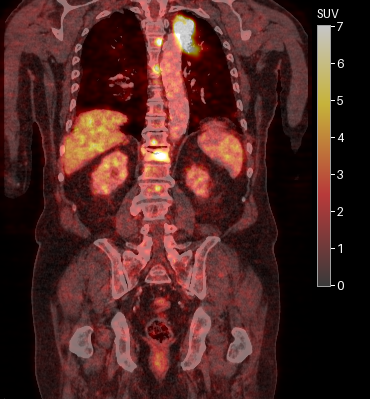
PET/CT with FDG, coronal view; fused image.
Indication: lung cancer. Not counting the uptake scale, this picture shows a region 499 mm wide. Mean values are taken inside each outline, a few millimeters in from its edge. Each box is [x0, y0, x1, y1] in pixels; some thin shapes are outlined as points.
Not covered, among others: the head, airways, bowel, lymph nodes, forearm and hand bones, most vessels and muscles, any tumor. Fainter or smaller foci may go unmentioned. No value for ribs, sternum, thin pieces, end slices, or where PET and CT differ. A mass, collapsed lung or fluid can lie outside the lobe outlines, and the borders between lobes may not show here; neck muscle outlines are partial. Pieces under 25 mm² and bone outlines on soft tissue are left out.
The plane lies in the back part of the trunk.
[{"structure": "left kidney", "location": "[185, 165, 208, 196]", "uptake": "SUVmean 3.1"}, {"structure": "right kidney", "location": "[92, 151, 126, 193]", "uptake": "SUVmean 3.3"}, {"structure": "liver", "location": "[63, 109, 126, 173]", "uptake": "SUVmean 3.8"}, {"structure": "left lower lobe", "location": "[182, 54, 237, 133]", "uptake": "SUVmean 0.9"}, {"structure": "right lower lobe", "location": "[76, 48, 146, 138]", "uptake": "SUVmean 0.8"}, {"structure": "left upper lobe", "location": "outline 180,10 190,12 210,25 219,41 226,67 211,65 197,59 202,51 207,48 196,39 198,32 194,19 178,12", "uptake": "SUVmean 0.8"}, {"structure": "right upper lobe", "location": "[82, 9, 143, 70]", "uptake": "SUVmean 0.8"}, {"structure": "spleen", "location": "[197, 120, 241, 177]", "uptake": "SUVmean 2.8"}, {"structure": "aorta", "location": "[160, 29, 187, 140]", "uptake": "SUVmean 2.3"}, {"structure": "left gluteus maximus", "location": "[235, 386, 237, 393]"}, {"structure": "left gluteus medius", "location": "[208, 244, 260, 326]", "uptake": "SUVmean 1.0"}, {"structure": "right gluteus medius", "location": "[61, 245, 107, 326]", "uptake": "SUVmean 0.9"}, {"structure": "left psoas", "location": "[172, 184, 194, 229]", "uptake": "SUVmean 1.0"}, {"structure": "right psoas", "location": "[116, 184, 135, 236]", "uptake": "SUVmean 1.1"}, {"structure": "left hip bone", "location": "[180, 306, 210, 369]", "uptake": "SUVmean 1.3"}, {"structure": "left ilium", "location": "[190, 235, 219, 299]", "uptake": "SUVmean 1.4"}, {"structure": "right hip bone", "location": "[110, 311, 135, 371]", "uptake": "SUVmean 1.0"}, {"structure": "right ilium", "location": "outline 99,238 105,238 107,243 119,253 121,274 126,283 126,292 117,298 112,296 110,260 94,244 94,240", "uptake": "SUVmean 1.5"}, {"structure": "sacrum", "location": "[122, 250, 149, 289] and [168, 250, 191, 288] and [145, 265, 170, 282]", "uptake": "SUVmean 1.7"}, {"structure": "left femur", "location": "[227, 327, 251, 362]", "uptake": "SUVmean 0.6"}, {"structure": "right femur", "location": "[69, 325, 92, 357]", "uptake": "SUVmean 0.6"}, {"structure": "left scapula", "location": "outline 211,0 235,0 232,2 231,7 238,14 241,27 244,30 249,30 247,39 244,40 241,38 239,19 230,6 225,2"}, {"structure": "right scapula", "location": "outline 56,0 65,0 73,6 79,6 82,2 98,0 82,7 73,8 64,15 62,18 61,39 58,39 52,31 52,28 60,27 63,12 63,6"}, {"structure": "vertebrae (parts of 17 levels)", "location": "[130, 0, 150, 5] and [157, 0, 167, 5] and [141, 4, 152, 20] and [157, 4, 165, 20] and [145, 23, 164, 33] and [146, 36, 161, 48] and [147, 49, 159, 62] and [151, 63, 156, 68] and [153, 76, 157, 78] and [154, 84, 158, 86] and [148, 88, 161, 100] and [148, 102, 161, 114] and [145, 117, 165, 130] and [144, 132, 166, 145] and [144, 148, 168, 160] and [140, 164, 170, 179] and [139, 183, 171, 198] and [134, 201, 168, 219] and [164, 223, 176, 232] and [141, 224, 148, 232] and [164, 235, 189, 251] and [126, 236, 151, 251]", "uptake": "SUVmean 2.4 away from the foci"}, {"structure": "right ribs", "location": "[130, 6, 140, 12] and [96, 10, 109, 18] and [141, 19, 143, 27] and [82, 28, 87, 35] and [75, 44, 81, 52] and [72, 56, 78, 63] and [71, 70, 78, 78] and [71, 83, 76, 92] and [69, 99, 74, 110] and [65, 120, 70, 130] and [60, 145, 62, 155] and [58, 173, 62, 180] and [72, 205, 75, 209]"}, {"structure": "left ribs", "location": "[169, 5, 180, 11] and [193, 8, 208, 17] and [164, 19, 168, 26] and [214, 26, 221, 33] and [223, 41, 229, 48] and [227, 53, 232, 61] and [230, 68, 236, 76] and [233, 83, 238, 92] and [237, 99, 241, 110] and [241, 119, 246, 128] and [247, 143, 251, 153] and [247, 168, 251, 176]"}]
Increased uptake in the chest, left of the midline, next to the left upper lobe and the aorta covers [173, 15, 197, 53] (peak above SUV 7, the top of the scale). Focal uptake in the spine, at [152, 151, 167, 160]: peak above SUV 7, the top of the scale. A focus of increased uptake lies in the spine, at [155, 38, 161, 44]; peak above SUV 7, the top of the scale. A focus of increased uptake lies in the chest, near the midline, next to the aorta and the spine, at [153, 65, 159, 72]; peak SUV 6.8 in this picture. At the edge of a vertebra, degenerative change or muscle can take up FDG; infection, inflammation or a tumor can look the same.